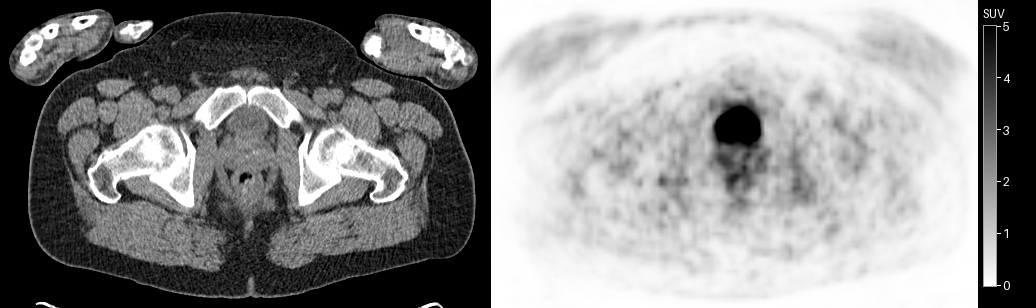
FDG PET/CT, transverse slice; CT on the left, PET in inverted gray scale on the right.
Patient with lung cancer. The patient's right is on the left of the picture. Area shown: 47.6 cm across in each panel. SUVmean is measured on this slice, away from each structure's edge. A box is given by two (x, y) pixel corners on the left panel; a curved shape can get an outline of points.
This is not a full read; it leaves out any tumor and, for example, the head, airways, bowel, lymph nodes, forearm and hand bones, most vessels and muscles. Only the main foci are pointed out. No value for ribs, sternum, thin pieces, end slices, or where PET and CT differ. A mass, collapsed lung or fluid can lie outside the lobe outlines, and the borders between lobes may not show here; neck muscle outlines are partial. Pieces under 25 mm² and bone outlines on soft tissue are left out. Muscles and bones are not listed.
Pelvic level.
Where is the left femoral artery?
At (331, 88)-(342, 103).
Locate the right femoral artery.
At (152, 87)-(164, 98).
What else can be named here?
Left femoral vein: (313, 88)-(329, 106); SUVmean 1.7
Right femoral vein: (165, 87)-(179, 103)
Urinary bladder: (227, 108)-(267, 138); peak above SUV 5, the top of the scale